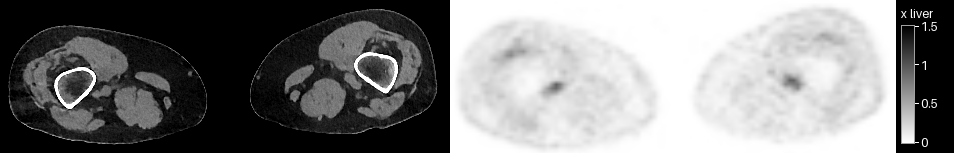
[18F]FDG PET/CT, axial view; left: CT; right: PET, darker meaning more uptake.
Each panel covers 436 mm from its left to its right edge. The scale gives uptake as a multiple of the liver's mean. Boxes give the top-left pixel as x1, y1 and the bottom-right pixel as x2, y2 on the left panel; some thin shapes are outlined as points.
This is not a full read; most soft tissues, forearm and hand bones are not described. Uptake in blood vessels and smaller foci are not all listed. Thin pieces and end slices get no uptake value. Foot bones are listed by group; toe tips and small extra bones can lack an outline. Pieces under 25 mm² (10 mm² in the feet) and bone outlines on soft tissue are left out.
Thighs.
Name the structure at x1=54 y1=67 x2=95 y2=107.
Right femur, mean uptake 0.1 times the liver's.
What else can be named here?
Left femur: x1=354 y1=51 x2=397 y2=92; mean uptake 0.1 times the liver's